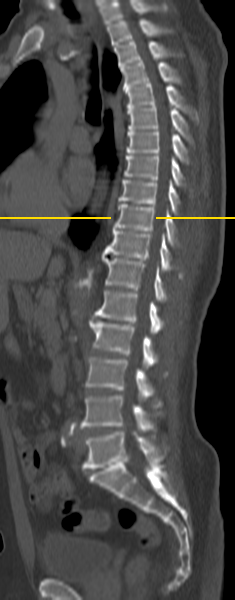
The yellow line on this side view shows where the following axial slice lies.
The line runs through the body of T10.
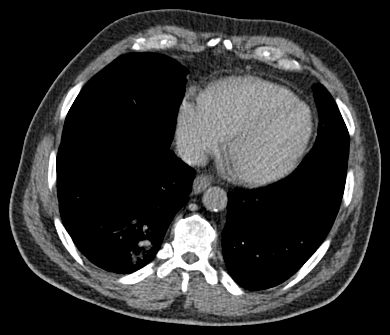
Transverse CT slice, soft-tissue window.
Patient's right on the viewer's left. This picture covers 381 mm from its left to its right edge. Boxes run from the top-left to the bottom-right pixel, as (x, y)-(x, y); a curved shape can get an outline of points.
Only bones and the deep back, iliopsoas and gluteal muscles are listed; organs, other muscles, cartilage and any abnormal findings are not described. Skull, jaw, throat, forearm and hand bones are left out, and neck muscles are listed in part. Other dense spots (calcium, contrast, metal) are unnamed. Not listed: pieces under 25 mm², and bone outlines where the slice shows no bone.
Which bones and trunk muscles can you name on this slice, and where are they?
Anatomy:
- Part of T9: (182, 272)-(187, 290)
- T10 vertebra: (157, 215)-(216, 284)
- Left 7th rib: (337, 100)-(353, 134)
- Left 8th rib: (344, 172)-(352, 205)
- Left 9th rib: outline (325, 242) (327, 242) (326, 250) (306, 275) (289, 287) (283, 288) (296, 279) (300, 268)
- Left 10th rib: (220, 272)-(239, 293)
- Right 7th rib: (60, 86)-(79, 118)
- Right 8th rib: (48, 152)-(55, 188)
- Right 9th rib: outline (56, 220) (69, 236) (82, 265) (63, 244) (57, 231)
- Right 10th rib: (120, 265)-(154, 282) and (158, 244)-(172, 260)
- Left deep back muscles: (190, 276)-(237, 310)
- Right deep back muscles: (132, 272)-(179, 300)